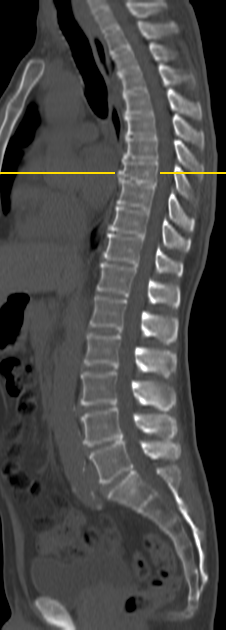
The yellow line on this side view shows where the following axial slice lies.
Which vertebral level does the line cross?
Level: T8.
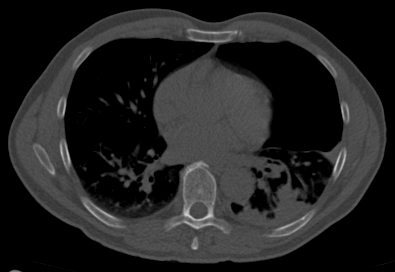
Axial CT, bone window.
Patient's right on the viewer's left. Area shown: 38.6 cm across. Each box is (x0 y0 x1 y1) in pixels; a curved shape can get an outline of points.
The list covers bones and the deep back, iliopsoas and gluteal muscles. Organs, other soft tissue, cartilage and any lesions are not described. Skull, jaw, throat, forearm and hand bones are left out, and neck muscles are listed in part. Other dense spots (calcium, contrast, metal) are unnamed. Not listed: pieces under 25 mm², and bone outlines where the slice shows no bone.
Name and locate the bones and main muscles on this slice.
[{"structure": "part of T7", "location": "(192 236 197 249)"}, {"structure": "T8 vertebra", "location": "(164 162 231 234)"}, {"structure": "left 5th rib", "location": "(318 56 335 77)"}, {"structure": "left 6th rib", "location": "(341 102 348 123)"}, {"structure": "left 7th rib", "location": "(333 148 345 181)"}, {"structure": "left 8th rib", "location": "outline 310,212 312,214 308,221 291,234 278,237 264,235 268,235 275,228 291,224"}, {"structure": "right 5th rib", "location": "(73 48 91 69)"}, {"structure": "right 6th rib", "location": "(58 98 64 118)"}, {"structure": "right 7th rib", "location": "(61 139 71 174)"}, {"structure": "right 8th rib", "location": "outline 82,198 88,199 102,212 120,219 124,227 112,226 99,220 87,209"}, {"structure": "sternum", "location": "(186 28 234 42)"}, {"structure": "right scapula", "location": "(33 144 55 174)"}, {"structure": "left deep back muscles", "location": "(201 228 251 249)"}, {"structure": "right deep back muscles", "location": "(142 225 191 247)"}]